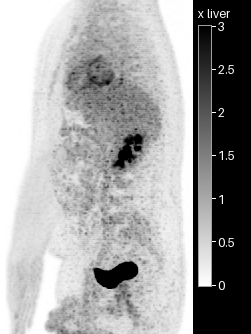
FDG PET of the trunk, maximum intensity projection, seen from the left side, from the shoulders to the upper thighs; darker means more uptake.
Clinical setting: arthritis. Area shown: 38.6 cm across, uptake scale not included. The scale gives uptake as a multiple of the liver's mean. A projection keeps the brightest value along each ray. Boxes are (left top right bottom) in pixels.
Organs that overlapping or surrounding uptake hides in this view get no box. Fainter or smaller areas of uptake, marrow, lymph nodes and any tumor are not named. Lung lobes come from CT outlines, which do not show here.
| Structure | Location | Uptake |
|---|---|---|
| heart | (60 48 124 96) | peak above the display maximum of 3 x liver |
| liver | (60 73 162 154) | around 1.4 on the scale as projected |
| bladder | (90 260 137 290) | peak above the display maximum of 3 x liver |
| kidney region | (107 117 151 177) | peak above the display maximum of 3 x liver |